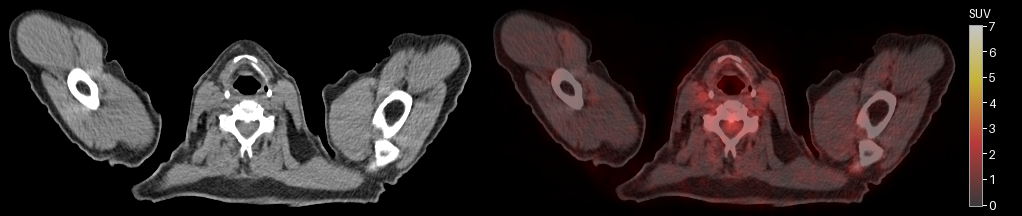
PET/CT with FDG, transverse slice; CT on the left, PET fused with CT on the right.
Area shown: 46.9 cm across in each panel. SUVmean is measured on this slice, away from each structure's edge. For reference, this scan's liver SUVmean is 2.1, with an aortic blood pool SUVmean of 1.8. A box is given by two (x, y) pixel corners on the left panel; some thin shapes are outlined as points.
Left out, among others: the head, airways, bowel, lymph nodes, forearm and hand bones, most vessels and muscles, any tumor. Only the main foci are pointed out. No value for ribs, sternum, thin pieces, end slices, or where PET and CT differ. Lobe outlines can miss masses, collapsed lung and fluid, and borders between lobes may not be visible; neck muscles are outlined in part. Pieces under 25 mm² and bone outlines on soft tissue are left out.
Level of the middle cervical spine.
On this slice:
Left humerus: (372, 90)-(411, 144); SUVmean about 0.6
Right humerus: (68, 68)-(98, 109); SUVmean about 0.5
Left scapula: (376, 145)-(399, 165); SUVmean about 0.5
Cervical vertebrae (parts of two levels): (240, 102)-(256, 109) and outline (234, 107) (245, 114) (255, 113) (257, 107) (261, 107) (265, 119) (273, 116) (273, 129) (260, 133) (250, 143) (250, 156) (246, 150) (240, 155) (242, 145) (237, 137) (229, 130) (220, 129) (219, 116) (232, 116); SUVmean about 1.4